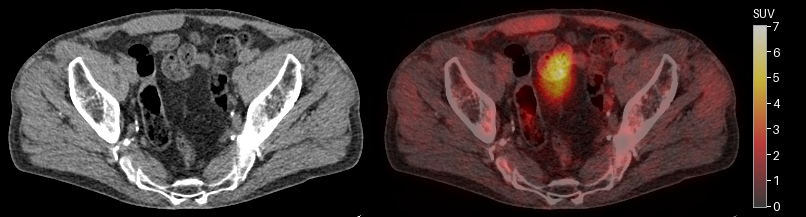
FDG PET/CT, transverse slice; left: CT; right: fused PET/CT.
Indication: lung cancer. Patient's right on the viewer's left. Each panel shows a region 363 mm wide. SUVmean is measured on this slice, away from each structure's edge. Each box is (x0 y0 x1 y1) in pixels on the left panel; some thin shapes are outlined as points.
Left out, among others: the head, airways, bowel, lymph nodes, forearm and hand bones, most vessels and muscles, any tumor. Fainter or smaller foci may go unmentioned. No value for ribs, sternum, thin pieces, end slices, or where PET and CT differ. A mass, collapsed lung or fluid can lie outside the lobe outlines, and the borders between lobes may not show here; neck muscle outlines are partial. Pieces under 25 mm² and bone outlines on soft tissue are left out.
The slice passes through the pelvis.
Left external iliac artery: (238 51 252 62). Right external iliac artery: (120 55 131 67). The left external iliac vein is at (232 65 242 81). Right external iliac vein at (126 65 137 82). Left gluteus maximus outline 330,142 343,145 343,153 334,161 287,171 254,190 240,191 280,152: SUVmean 0.5. Right gluteus maximus, outline 26,140 62,143 92,155 119,172 140,193 124,193 85,174 38,164 27,156 24,150, SUVmean 0.5. The left gluteus medius is at (270 72 351 148), SUVmean 0.8. The right gluteus medius is at (20 74 71 141), SUVmean 0.8. Left gluteus minimus outline 318,65 333,69 319,99 291,124 278,127 306,90 307,74: SUVmean 0.7. Right gluteus minimus outline 44,66 59,69 68,101 79,111 91,131 73,125 50,101 44,88: SUVmean 0.6. Left iliopsoas, (237 40 308 96), SUVmean 0.8. The right iliopsoas is at (58 43 125 96), SUVmean 0.7. Left ilium (237 54 300 179): SUVmean 0.9. Right ilium (69 58 119 156) and (120 157 132 174): SUVmean 0.9. Sacrum, outline 233,166 236,166 239,177 236,187 209,193 202,204 197,201 197,196 186,196 179,204 173,204 165,194 137,184 139,169 155,185 169,188 173,183 187,179 211,185 225,179, SUVmean 0.5.
Further areas of uptake in the abdomen or pelvis: (169 54 193 93); peak SUV 6.1 in this picture.